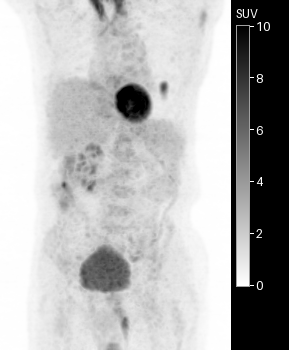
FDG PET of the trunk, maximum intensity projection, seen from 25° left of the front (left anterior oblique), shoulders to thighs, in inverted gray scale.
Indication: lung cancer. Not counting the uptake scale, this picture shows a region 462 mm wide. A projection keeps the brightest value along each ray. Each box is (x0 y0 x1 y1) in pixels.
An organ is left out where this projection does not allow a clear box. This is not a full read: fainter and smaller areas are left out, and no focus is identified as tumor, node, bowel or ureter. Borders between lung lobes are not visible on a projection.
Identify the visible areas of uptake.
[{"structure": "heart", "location": "(84 68 154 124)", "uptake": "peak over SUV 10, where the scale ends"}, {"structure": "liver", "location": "(47 78 126 164)", "uptake": "projected value about SUV 2.5"}, {"structure": "spleen", "location": "(136 116 184 159)", "uptake": "projected value about SUV 2.4"}, {"structure": "right kidney", "location": "(63 136 107 198)", "uptake": "peak SUV 7.3 in this picture"}, {"structure": "urinary bladder", "location": "(77 244 132 296)", "uptake": "peak SUV 7.3 in this picture"}]
Increased uptake at the levels from the lower neck down to the chest covers (88 0 128 37) (peak SUV 8.5 in this picture). Focal uptake in the left lung field, in or next to the left lower lobe, at (158 80 169 95): peak SUV 7.2 in this picture. A focus of increased uptake lies in the left arm or shoulder, at (199 11 207 24); peak SUV 3.6 in this picture.
Further increased uptake at (120 316 128 329) (peak SUV 5.9 in this picture) lies outside the named organs, though on this projection it may overlap them. There is also increased uptake at (65 157 75 165) on this projection (peak SUV 4.5 in this picture).